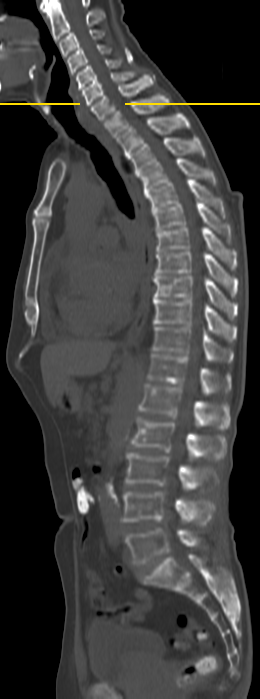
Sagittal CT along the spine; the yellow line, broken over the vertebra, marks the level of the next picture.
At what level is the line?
Level: C7.
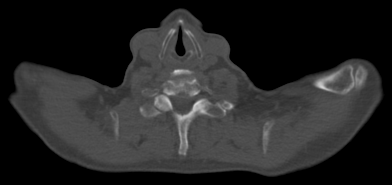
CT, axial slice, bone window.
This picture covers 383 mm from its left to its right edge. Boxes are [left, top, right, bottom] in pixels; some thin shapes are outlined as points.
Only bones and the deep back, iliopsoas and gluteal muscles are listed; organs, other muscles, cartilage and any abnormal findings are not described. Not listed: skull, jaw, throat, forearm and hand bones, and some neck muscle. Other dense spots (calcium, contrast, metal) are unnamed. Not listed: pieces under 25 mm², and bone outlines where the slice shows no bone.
| Structure | Location |
|---|---|
| part of C6 | [172, 69, 191, 75] |
| C7 vertebra | outline 181,79 196,79 200,86 213,90 213,94 201,89 194,95 185,92 167,95 163,100 171,109 163,111 155,106 154,97 141,92 157,89 163,95 163,82 179,82 |
| part of T1 | outline 200,99 212,104 219,102 225,115 210,117 197,112 186,127 185,154 180,154 175,115 186,115 and [140, 106, 159, 117] and [164, 99, 171, 106] |
| left 1st rib | [221, 101, 233, 109] |
| left clavicle | [313, 66, 354, 93] |
| left scapula | [354, 67, 366, 89] and [265, 127, 269, 143] |
| left deep back muscles | [189, 119, 218, 152] |
| right deep back muscles | [146, 117, 175, 152] |